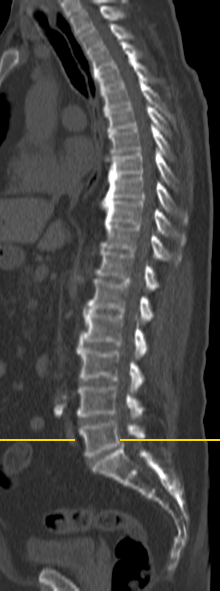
Sagittal CT along the spine; the yellow line, broken over the vertebra, marks the level of the next picture.
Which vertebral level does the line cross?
The line crosses the L5 vertebral body.
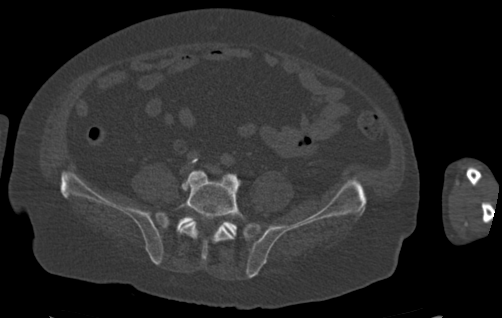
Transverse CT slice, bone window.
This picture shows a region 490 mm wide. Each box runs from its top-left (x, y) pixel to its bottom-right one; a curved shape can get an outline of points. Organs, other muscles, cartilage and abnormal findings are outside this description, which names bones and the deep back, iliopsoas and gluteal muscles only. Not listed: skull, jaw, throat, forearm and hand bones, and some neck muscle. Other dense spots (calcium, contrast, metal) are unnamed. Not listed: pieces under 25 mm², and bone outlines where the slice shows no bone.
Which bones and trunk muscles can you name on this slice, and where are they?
Labeled structures:
L5 vertebra: (181, 172) to (240, 217) and (213, 226) to (233, 242) and (181, 221) to (197, 237) and (202, 241) to (207, 258)
Left ilium: outline (351, 176) (360, 179) (366, 196) (360, 215) (335, 215) (288, 229) (275, 239) (257, 274) (247, 277) (245, 270) (250, 249) (268, 227) (289, 226) (323, 209)
Right ilium: outline (64, 170) (75, 173) (104, 198) (149, 212) (150, 220) (161, 236) (161, 262) (156, 265) (151, 260) (145, 249) (144, 235) (129, 215) (81, 195) (64, 197) (61, 192)
Sacrum: (242, 222) to (260, 238) and (156, 212) to (169, 228) and (228, 224) to (237, 231)
Left deep back muscles: (211, 246) to (243, 278)
Right deep back muscles: (167, 236) to (198, 271)
Left gluteus medius: (271, 215) to (352, 262)
Right gluteus medius: (70, 198) to (141, 245)
Left psoas: (250, 173) to (290, 209)
Left iliacus: outline (336, 179) (340, 186) (323, 208) (295, 220) (274, 223) (274, 218) (289, 212) (305, 199) (320, 195)
Right psoas: (133, 164) to (178, 200)
Right iliacus: (104, 192) to (140, 206)